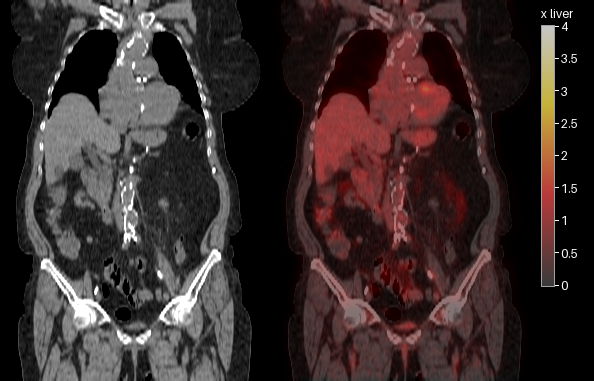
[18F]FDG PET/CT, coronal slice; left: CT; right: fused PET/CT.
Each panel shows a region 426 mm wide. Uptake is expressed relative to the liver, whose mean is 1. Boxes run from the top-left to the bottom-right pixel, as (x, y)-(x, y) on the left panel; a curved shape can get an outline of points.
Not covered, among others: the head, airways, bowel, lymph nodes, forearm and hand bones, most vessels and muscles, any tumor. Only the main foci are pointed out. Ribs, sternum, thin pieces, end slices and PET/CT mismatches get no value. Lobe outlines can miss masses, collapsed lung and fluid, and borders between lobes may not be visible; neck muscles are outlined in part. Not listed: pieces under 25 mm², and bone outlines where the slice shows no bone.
The plane lies in the middle of the trunk.
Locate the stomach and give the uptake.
At (133, 128)-(166, 146); mean uptake 1.0 times the liver's.
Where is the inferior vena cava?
At (112, 194)-(123, 227) and (111, 122)-(127, 136).
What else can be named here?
Urinary bladder: (126, 322)-(145, 330); peak uptake 1.2 times the liver's mean
Right common iliac artery: (122, 231)-(130, 249)
Right lower lobe: (48, 97)-(58, 115) and (90, 97)-(98, 108)
Left clavicle: (139, 12)-(154, 30); mean uptake 0.5 times the liver's
Left gluteus minimus: (202, 272)-(214, 311); mean uptake 0.3 times the liver's
Right pubic bone: (117, 331)-(130, 343)
Left iliopsoas: outline (160, 256) (168, 262) (174, 277) (178, 278) (181, 284) (189, 272) (197, 269) (200, 262) (203, 262) (203, 268) (191, 281) (190, 286) (187, 287) (182, 296) (171, 296) (160, 271) and (188, 315)-(203, 336); mean uptake 0.3 times the liver's
Right hip bone around the acetabulum: outline (43, 259) (50, 259) (55, 271) (72, 287) (78, 300) (93, 300) (108, 315) (110, 321) (104, 321) (103, 324) (92, 324) (83, 311) (76, 311) (67, 299) (67, 294) (64, 293) (64, 290) (59, 286) (51, 272) (41, 268); mean uptake 0.5 times the liver's
Myocardium: outline (152, 81) (165, 81) (166, 84) (173, 84) (179, 94) (179, 105) (175, 115) (165, 124) (145, 124) (144, 121) (141, 121) (139, 115) (138, 106) (148, 119) (164, 119) (168, 112) (171, 111) (174, 94) (167, 90) (166, 86) (152, 86) (151, 90) (147, 90) (147, 84) (151, 84)
Right iliopsoas: (64, 275)-(91, 299) and (63, 322)-(76, 343); mean uptake 0.3 times the liver's
Right gluteus medius: (39, 281)-(48, 299)
Pulmonary artery: (135, 59)-(154, 74); mean uptake 0.8 times the liver's
Right middle lobe: (52, 75)-(105, 96); mean uptake 0.3 times the liver's
Right clavicle: (100, 6)-(122, 27); mean uptake 0.5 times the liver's
Right ribs: (99, 22)-(105, 27) and (79, 31)-(83, 36) and (68, 47)-(72, 52) and (62, 59)-(64, 65) and (54, 72)-(58, 80) and (48, 87)-(52, 93) and (45, 103)-(49, 111) and (40, 122)-(44, 130) and (40, 144)-(42, 149) and (38, 166)-(41, 171)
Left gluteus medius: (212, 269)-(226, 305); mean uptake 0.2 times the liver's
Left ventricle: (136, 87)-(173, 118); mean uptake 1.0 times the liver's
Left pubic bone: (136, 331)-(150, 343)
Left ribs: (160, 25)-(164, 30) and (177, 37)-(181, 43) and (185, 53)-(189, 58) and (191, 66)-(195, 74) and (196, 81)-(201, 86) and (200, 94)-(204, 102) and (203, 109)-(208, 118) and (207, 131)-(210, 136) and (207, 147)-(210, 155)
Left external iliac vein: (163, 290)-(168, 299)
Aorta: (117, 37)-(145, 93) and (121, 178)-(137, 227); mean uptake 0.8 times the liver's
Right upper lobe: (62, 31)-(116, 74); mean uptake 0.2 times the liver's
Left iliac artery: (158, 272)-(162, 277)
Right gluteus minimus: (46, 272)-(60, 305)
Right external iliac artery: (95, 287)-(97, 293)
Pancreas: (95, 169)-(111, 202) and (149, 150)-(158, 155); mean uptake 0.8 times the liver's
Right femur: (74, 309)-(89, 327)
Right external iliac vein: (95, 290)-(100, 302)
Left hip bone around the acetabulum: outline (213, 250) (217, 250) (220, 253) (220, 258) (214, 261) (209, 271) (206, 272) (195, 302) (192, 305) (185, 305) (181, 309) (180, 318) (174, 324) (165, 324) (164, 321) (159, 321) (161, 312) (169, 305) (171, 300) (175, 300) (176, 297) (186, 296) (191, 284) (204, 268); mean uptake 0.5 times the liver's
Left femur: (179, 309)-(191, 324)
Left kidney: (158, 197)-(168, 208)
Right atrium: (98, 81)-(135, 121); mean uptake 0.8 times the liver's
Left common iliac artery: (130, 228)-(140, 243)
Portal and splenic vein: (95, 147)-(110, 161) and (85, 144)-(91, 149) and (141, 153)-(145, 158)
Left upper lobe: (152, 31)-(201, 111); mean uptake 0.2 times the liver's
Liver: (44, 94)-(120, 183); here 1.0 times the whole liver's mean
Gallbladder: (69, 153)-(83, 168) and (55, 169)-(62, 177); mean uptake 0.6 times the liver's